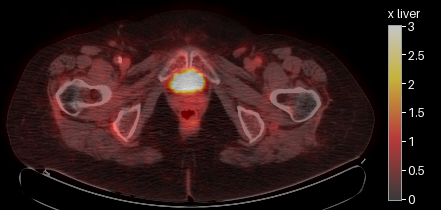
18F-FDG PET/CT, axial view; fused image.
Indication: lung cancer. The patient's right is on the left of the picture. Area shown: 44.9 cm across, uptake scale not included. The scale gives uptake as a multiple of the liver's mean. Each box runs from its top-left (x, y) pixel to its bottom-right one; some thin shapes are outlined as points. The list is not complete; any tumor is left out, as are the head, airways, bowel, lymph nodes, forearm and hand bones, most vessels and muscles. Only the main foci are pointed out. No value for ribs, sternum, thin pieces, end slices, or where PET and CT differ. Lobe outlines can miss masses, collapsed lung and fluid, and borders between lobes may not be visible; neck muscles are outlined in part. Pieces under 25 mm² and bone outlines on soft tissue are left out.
Pelvic level.
Urinary bladder: (180, 72) to (195, 84). The left femoral artery is at (254, 58) to (261, 65). Right femoral artery at (113, 56) to (121, 63). The left femoral vein is at (245, 59) to (253, 67). The right femoral vein is at (121, 59) to (129, 66). Left gluteus maximus (222, 125) to (314, 165): mean uptake 0.3 times the liver's. Right gluteus maximus, (58, 118) to (159, 164), mean uptake 0.3 times the liver's. Left iliopsoas (264, 63) to (287, 84): mean uptake 0.3 times the liver's. The right iliopsoas is at (89, 59) to (112, 78), mean uptake 0.5 times the liver's. Left ischium, (237, 106) to (264, 143), mean uptake 0.5 times the liver's. Left pubic bone, (190, 50) to (218, 83), mean uptake 0.6 times the liver's. Right ischium (113, 104) to (139, 141): mean uptake 0.5 times the liver's. Right pubic bone (158, 50) to (187, 81): mean uptake 0.7 times the liver's. Left femur, (270, 87) to (320, 121), mean uptake 0.2 times the liver's. Right femur (56, 79) to (111, 115): mean uptake 0.3 times the liver's.